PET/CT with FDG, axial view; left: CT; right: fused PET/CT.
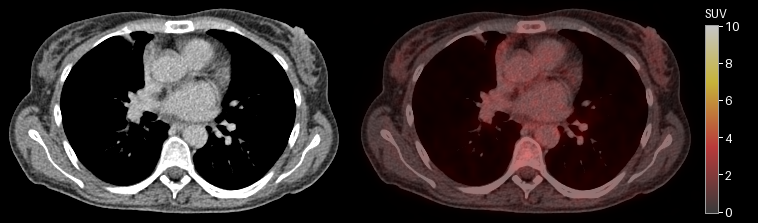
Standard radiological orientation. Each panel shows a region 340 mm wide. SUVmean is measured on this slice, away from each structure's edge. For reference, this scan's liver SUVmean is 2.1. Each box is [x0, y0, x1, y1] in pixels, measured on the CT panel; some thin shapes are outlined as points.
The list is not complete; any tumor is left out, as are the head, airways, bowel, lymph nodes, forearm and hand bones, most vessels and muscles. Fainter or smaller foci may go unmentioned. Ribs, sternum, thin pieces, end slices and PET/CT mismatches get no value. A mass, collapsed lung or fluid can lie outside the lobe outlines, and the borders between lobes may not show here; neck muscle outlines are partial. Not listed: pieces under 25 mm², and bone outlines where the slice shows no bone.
Chest.
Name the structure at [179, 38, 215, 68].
Junction of the right ventricular outflow tract and the main pulmonary artery, SUVmean about 1.3, below the liver.
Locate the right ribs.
At [94, 29, 127, 46] and [62, 66, 70, 81] and [55, 106, 61, 125] and [65, 142, 79, 169] and [109, 166, 161, 192].
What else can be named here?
Aorta: [151, 56, 185, 81] and [183, 124, 207, 148]; SUVmean about 1.5, below the liver
Left atrium: [166, 84, 213, 115]; SUVmean about 1.5, below the liver
Right scapula: [29, 130, 83, 187]
Left scapula: [276, 136, 319, 181]
Sternum: [164, 21, 193, 32]
Left ribs: [228, 27, 241, 34] and [274, 55, 287, 69] and [294, 90, 299, 105] and [289, 124, 298, 146] and outline 190,167 205,182 222,190 245,189 272,174 264,185 245,197 220,197 210,193 191,177
Right middle lobe: [66, 79, 138, 115]; SUVmean about 0.5, well below the liver
Right deep back muscles: [143, 186, 170, 202]; SUVmean about 0.8
Left deep back muscles: [179, 187, 207, 205]; SUVmean about 0.7
Vertebrae (parts of two levels): [160, 138, 190, 169] and [182, 176, 188, 182] and [160, 178, 188, 197]; SUVmean about 2.1
Right lower lobe: [63, 113, 167, 185]; SUVmean about 0.7, well below the liver
Left upper lobe: [208, 30, 295, 137]; SUVmean about 0.5, well below the liver
Pulmonary artery: [132, 104, 147, 114]
Right upper lobe: outline 134,32 151,35 142,49 142,85 139,88 123,86 98,78 80,81 70,90 65,103 72,112 85,114 63,123 63,87 75,64 100,42 114,36 128,39; SUVmean about 0.5, well below the liver
Left lower lobe: [194, 124, 287, 189]; SUVmean about 0.7, well below the liver